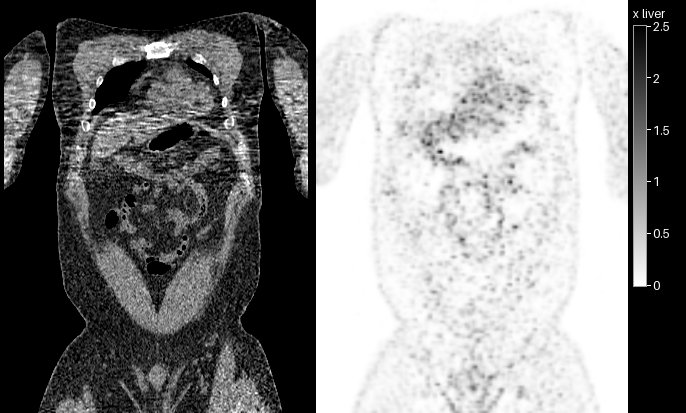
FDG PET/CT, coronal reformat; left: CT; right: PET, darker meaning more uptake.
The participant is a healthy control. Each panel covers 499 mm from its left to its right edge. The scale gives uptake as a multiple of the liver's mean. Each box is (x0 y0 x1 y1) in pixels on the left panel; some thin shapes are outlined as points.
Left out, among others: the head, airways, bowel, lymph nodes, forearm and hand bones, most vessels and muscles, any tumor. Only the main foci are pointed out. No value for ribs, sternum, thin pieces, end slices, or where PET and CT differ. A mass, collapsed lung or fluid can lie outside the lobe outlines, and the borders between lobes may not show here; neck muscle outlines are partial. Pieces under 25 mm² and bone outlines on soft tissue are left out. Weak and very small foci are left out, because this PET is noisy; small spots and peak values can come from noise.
The plane lies in the front part of the trunk.
On this slice:
Gallbladder: (89 158 100 170); mean uptake 0.1 times the liver's
Liver: (91 116 179 159); mean uptake on this slice 0.8 times the whole liver's mean
Right middle lobe: (93 75 137 115); mean uptake 0.1 times the liver's
Left upper lobe: outline 187,62 192,62 194,64 203,66 209,72 212,78 208,78 195,69 191,68
Right upper lobe: (108 62 144 74)
Stomach: (146 122 198 154); mean uptake 0.2 times the liver's
Myocardium: (185 83 213 115)
Left ventricle: (195 91 208 110)
Right ventricle: (145 66 193 116); mean uptake 0.7 times the liver's
Sternum: (145 42 170 58)
Right ribs: (96 76 101 85) and (89 100 93 107) and (82 120 87 129)
Left ribs: (199 54 204 62) and (214 75 217 82) and (222 97 226 106) and (226 117 234 125)